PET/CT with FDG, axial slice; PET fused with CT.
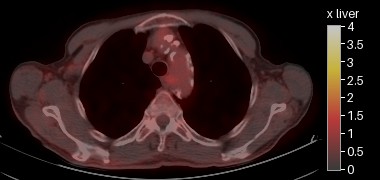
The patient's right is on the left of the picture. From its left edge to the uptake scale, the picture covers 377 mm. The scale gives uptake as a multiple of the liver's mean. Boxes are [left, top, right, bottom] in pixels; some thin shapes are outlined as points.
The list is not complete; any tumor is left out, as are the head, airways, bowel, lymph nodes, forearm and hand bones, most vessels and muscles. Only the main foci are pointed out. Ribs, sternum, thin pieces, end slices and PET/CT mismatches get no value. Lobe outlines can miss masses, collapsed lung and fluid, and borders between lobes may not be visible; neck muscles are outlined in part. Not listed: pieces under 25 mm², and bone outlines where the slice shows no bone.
Chest.
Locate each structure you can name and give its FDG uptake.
Structures:
Upper lobe of the left lung: [179, 25, 250, 137]; about 0.2 x liver
Upper lobe of the right lung: [80, 30, 159, 137]; about 0.2 x liver
Aorta: [173, 56, 184, 88]
Left paraspinal muscles: [166, 134, 190, 151]; about 0.3 x liver
Right paraspinal muscles: [137, 134, 158, 150]; about 0.3 x liver
Left scapula: outline 274,103 282,103 285,107 271,116 266,128 247,146 248,153 243,157 224,159 223,153 243,145 262,130
Right scapula: outline 49,105 58,108 64,126 71,135 88,145 99,145 107,151 108,161 104,161 100,154 92,150 84,160 75,158 73,155 77,147 74,141 61,129 55,118 43,111; about 0.4 x liver
Sternum: [137, 13, 186, 29]
Vertebrae (parts of two levels): [149, 92, 177, 115] and outline 170,116 172,116 174,121 184,130 189,138 188,140 185,140 171,130 166,130 166,127 170,122 and [137, 118, 158, 141] and [156, 129, 170, 150]; about 0.6 x liver
Right ribs: [82, 48, 97, 74] and [77, 100, 85, 118] and outline 146,112 148,117 135,138 131,141 117,144 116,142 119,139 131,132 138,125 and [93, 131, 106, 141]
Left ribs: [224, 33, 241, 58] and [250, 86, 256, 106] and outline 180,111 183,120 197,134 214,142 207,145 193,139 176,119 and [230, 120, 246, 137]